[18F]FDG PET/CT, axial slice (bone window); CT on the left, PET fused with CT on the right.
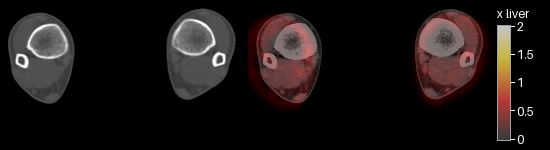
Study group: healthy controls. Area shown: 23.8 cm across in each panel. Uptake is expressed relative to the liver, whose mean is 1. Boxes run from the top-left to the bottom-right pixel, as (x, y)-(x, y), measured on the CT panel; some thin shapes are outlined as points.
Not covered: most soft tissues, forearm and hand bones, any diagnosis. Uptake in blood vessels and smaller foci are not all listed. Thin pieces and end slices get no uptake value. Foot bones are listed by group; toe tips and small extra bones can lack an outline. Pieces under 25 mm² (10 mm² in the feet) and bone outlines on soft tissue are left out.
The slice passes through the lower legs.
Anatomy and uptake:
Left fibula: (211, 51)-(225, 67)
Right fibula: (15, 53)-(29, 68)
Left tibia: (171, 18)-(215, 57); mean uptake 0.1 times the liver's
Right tibia: (26, 23)-(68, 59); mean uptake 0.2 times the liver's